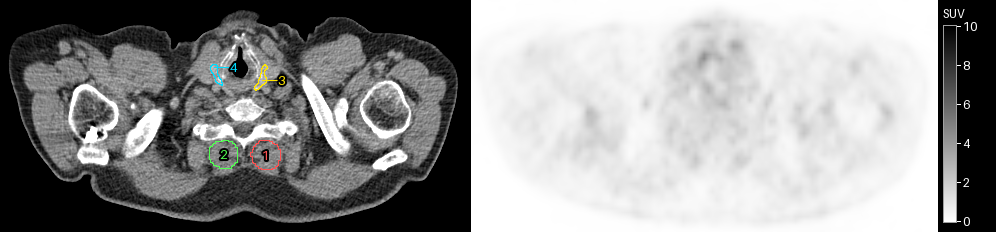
FDG PET/CT, axial slice; CT on the left, PET in inverted gray scale on the right.
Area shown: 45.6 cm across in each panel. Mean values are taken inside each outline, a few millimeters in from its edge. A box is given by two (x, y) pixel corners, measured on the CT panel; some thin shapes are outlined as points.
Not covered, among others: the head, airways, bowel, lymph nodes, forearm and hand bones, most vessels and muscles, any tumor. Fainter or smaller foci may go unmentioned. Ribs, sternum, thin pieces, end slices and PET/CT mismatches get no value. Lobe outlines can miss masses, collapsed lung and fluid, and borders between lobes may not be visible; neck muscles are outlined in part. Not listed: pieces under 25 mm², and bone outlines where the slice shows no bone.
The slice passes through the thoracic inlet.
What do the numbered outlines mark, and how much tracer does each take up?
1: left deep back muscles, SUVmean 1.4
2: right deep back muscles, SUVmean 1.5
3: left thyroid lobe
4: right thyroid lobe
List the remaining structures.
Left clavicle: outline (303, 75) (314, 84) (337, 127) (350, 140) (346, 151) (338, 151) (329, 142) (302, 84); SUVmean 1.3
Right clavicle: (121, 109)-(162, 154); SUVmean 1.3
Left humerus: (360, 80)-(410, 138); SUVmean 0.6
Right humerus: (68, 84)-(118, 143); SUVmean 0.7
Left scapula: outline (340, 100) (344, 100) (347, 106) (347, 125) (355, 130) (364, 129) (369, 134) (367, 138) (358, 139) (352, 136) (350, 130) (346, 134) (340, 130) (331, 112) and (374, 149)-(405, 169); SUVmean 1.0
Right scapula: (78, 140)-(107, 165); SUVmean 1.0
Vertebrae (parts of two levels): (226, 98)-(263, 120) and (201, 124)-(232, 140) and (238, 124)-(283, 145); SUVmean 1.8
Right rib: (193, 124)-(206, 134)
Left rib: (275, 121)-(297, 134)
Focal uptake in the lower neck, near the midline, at (228, 52)-(237, 64): peak SUV 4.4 in this picture.